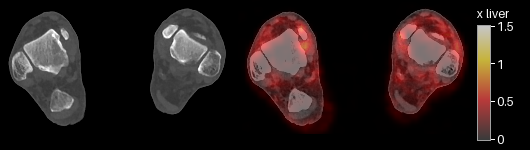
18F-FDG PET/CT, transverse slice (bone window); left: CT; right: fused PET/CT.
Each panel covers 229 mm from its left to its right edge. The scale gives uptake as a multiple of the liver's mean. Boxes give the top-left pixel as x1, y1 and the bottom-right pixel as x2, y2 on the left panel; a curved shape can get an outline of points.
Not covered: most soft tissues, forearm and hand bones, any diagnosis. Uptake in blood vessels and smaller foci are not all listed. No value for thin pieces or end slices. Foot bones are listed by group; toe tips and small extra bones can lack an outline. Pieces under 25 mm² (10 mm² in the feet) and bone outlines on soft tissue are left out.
Ankle or foot level.
Structures:
- Left fibula: x1=197 y1=50 x2=221 y2=75; about 0.1 x liver
- Right fibula: x1=11 y1=51 x2=33 y2=79; about 0.1 x liver
- Left tibia: x1=162 y1=23 x2=179 y2=44 and x1=197 y1=33 x2=210 y2=45
- Right tibia: x1=59 y1=28 x2=68 y2=41
- Left tarsal bones: x1=168 y1=26 x2=210 y2=70; about 0.1 x liver
- Right tarsal bones: x1=23 y1=28 x2=68 y2=76 and x1=51 y1=86 x2=73 y2=111; about 0.1 x liver